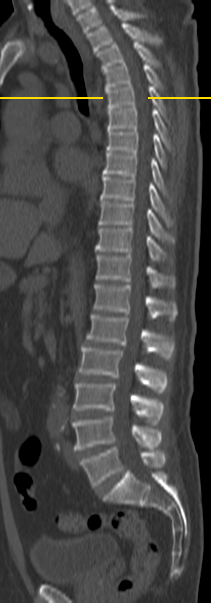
Sagittal CT along the spine; the yellow line, broken over the vertebra, marks the level of the next picture.
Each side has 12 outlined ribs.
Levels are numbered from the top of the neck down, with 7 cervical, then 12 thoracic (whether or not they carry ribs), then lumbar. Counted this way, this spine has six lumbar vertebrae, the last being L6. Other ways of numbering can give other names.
The line runs through the body of T5.
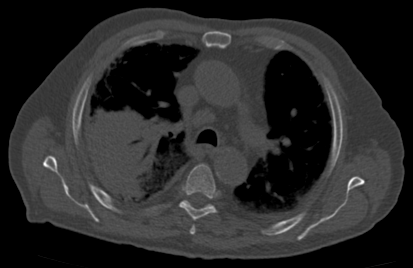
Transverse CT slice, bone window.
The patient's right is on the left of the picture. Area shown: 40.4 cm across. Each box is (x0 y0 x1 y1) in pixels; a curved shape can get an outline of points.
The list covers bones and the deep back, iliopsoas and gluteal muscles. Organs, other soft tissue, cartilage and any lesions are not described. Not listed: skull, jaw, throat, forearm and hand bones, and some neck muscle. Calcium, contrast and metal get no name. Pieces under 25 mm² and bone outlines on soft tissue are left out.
The part of T4 is at (190 225 194 233). T5 at (184 163 214 198) and (178 200 217 219). Left rib 3 at (275 40 286 48). Left rib 4 at outline 324,79 336,95 342,120 339,153 328,176 332,161 333,114. Left rib 5: outline 300,214 303,214 302,218 285,231 274,235 267,235 261,231 261,229 268,229 275,223 292,219. The right rib 3 is at (124 32 162 45). The right rib 4 is at outline 89,77 77,144 75,144 73,109 79,92. Right rib 5: (90 185 120 211). Right rib 6: (143 205 163 213). The sternum is at (203 30 230 47). Left scapula at outline 354,176 360,177 363,183 349,191 345,204 333,216 320,222 299,238 309,226 332,214 344,201 347,184. Right scapula: outline 47,156 52,156 56,160 57,170 69,194 77,202 86,204 97,220 65,193 59,176 43,165. Left paraspinal muscles: (200 216 234 238). Right paraspinal muscles at (153 209 189 230).